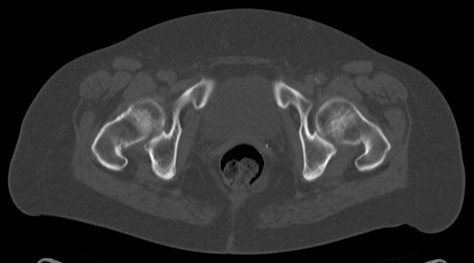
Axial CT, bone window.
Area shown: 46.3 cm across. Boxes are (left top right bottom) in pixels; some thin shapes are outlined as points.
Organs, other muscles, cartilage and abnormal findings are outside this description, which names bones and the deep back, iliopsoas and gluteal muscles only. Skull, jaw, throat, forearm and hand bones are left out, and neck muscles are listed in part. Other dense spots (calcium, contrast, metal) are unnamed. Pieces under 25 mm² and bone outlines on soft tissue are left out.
The slice passes through the pelvis.
Left acetabulum, superior pubic ramus and ischium at outline 275,80 282,80 311,100 306,115 309,131 325,135 336,148 323,173 312,181 303,176 303,148 298,134 300,114 291,104 281,108 275,102 270,88. Right acetabulum, superior pubic ramus and ischium at outline 203,77 216,80 216,87 202,108 184,105 180,109 176,173 171,179 158,178 150,167 150,157 144,145 162,131 170,130 173,103. Left femur: (315 97 390 170). Right femur at (91 98 165 170). The left gluteus maximus is at outline 394,162 402,163 405,178 402,184 391,190 347,205 316,221 276,227 261,224 260,214 267,206 368,179. The right gluteus maximus is at outline 80,163 86,163 113,179 176,195 208,209 211,216 206,222 180,221 133,207 86,184 76,173. Left iliopsoas muscle at (326 75 366 108). Right iliopsoas muscle: (126 72 157 94).